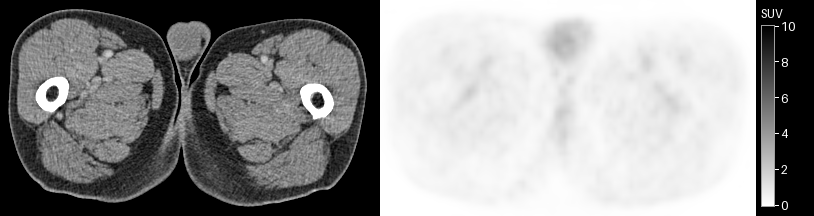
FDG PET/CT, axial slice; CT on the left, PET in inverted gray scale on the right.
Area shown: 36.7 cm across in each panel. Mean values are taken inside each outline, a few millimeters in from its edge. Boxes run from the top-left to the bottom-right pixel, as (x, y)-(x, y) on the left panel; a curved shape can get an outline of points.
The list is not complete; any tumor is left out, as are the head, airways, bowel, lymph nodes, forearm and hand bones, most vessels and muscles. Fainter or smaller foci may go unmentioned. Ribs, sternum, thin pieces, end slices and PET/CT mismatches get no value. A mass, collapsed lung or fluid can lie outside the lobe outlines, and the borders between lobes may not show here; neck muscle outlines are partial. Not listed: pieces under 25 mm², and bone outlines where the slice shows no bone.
Level of the upper thighs, below the pelvic bones.
The left gluteus maximus is at (259, 131)-(324, 184), SUVmean 0.6. Right gluteus maximus (42, 129)-(98, 178): SUVmean 0.5. Left femur (300, 83)-(333, 118): SUVmean 0.5. Right femur (36, 76)-(68, 111): SUVmean 0.5.